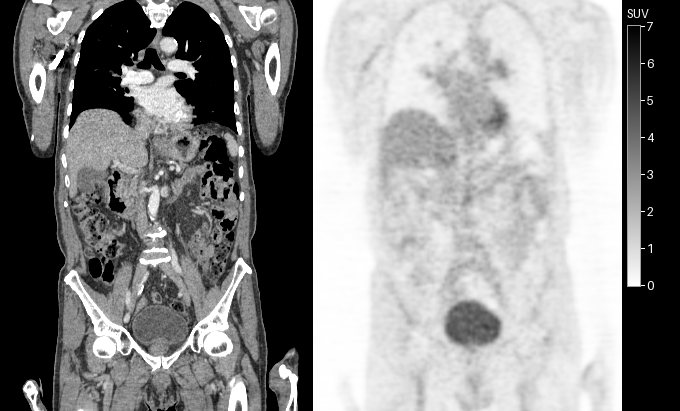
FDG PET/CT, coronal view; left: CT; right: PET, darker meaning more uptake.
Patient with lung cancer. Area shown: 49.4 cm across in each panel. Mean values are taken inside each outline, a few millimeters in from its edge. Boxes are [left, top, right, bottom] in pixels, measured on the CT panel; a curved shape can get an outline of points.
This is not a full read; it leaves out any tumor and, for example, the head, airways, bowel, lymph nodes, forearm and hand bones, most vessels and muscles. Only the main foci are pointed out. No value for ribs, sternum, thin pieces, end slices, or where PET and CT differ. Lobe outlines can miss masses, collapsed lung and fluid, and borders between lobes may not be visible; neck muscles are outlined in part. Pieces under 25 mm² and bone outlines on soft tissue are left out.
The plane lies in the middle of the trunk.
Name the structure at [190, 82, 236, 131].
Left lower lobe, SUVmean about 0.4.
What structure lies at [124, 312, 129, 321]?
Right external iliac artery.
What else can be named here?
Right humerus: [29, 62, 45, 102]; SUVmean about 0.8
Urinary bladder: [132, 307, 187, 343]; peak SUV 5.3 in this picture
Left gluteus minimus: [230, 288, 245, 336]; SUVmean about 0.8
Left upper lobe: [162, 2, 232, 102]; SUVmean about 0.6
Right ribs: [143, 6, 146, 13] and [93, 9, 102, 18] and [77, 30, 84, 41] and [74, 52, 78, 65] and [69, 79, 73, 90] and [67, 102, 71, 115] and [63, 125, 67, 136] and [62, 154, 65, 165] and [65, 174, 68, 185]
Stomach: [157, 131, 198, 160]; SUVmean about 1.2
Right lower lobe: [69, 97, 132, 126]; SUVmean about 0.5
Right atrium: [135, 109, 153, 126]; SUVmean about 2.1
Portal and splenic vein: [113, 159, 137, 173] and [169, 165, 174, 170] and [176, 167, 179, 170]; SUVmean about 2.2
Right scapula: [48, 10, 70, 34] and [33, 0, 51, 3]; SUVmean about 0.6
Pulmonary artery: [126, 71, 151, 83] and [168, 60, 193, 73]; SUVmean about 2.1
Myocardium: [166, 103, 192, 130]; SUVmean about 3.8
Pancreas: [124, 179, 136, 199] and [177, 162, 186, 173]
Left ilium and acetabulum: outline 239,257 250,268 250,273 243,273 232,292 228,310 226,311 226,323 228,326 220,331 213,331 207,336 205,334 201,339 198,351 194,351 186,344 183,348 197,322 200,322 215,308 215,305 229,288 232,283 235,262; SUVmean about 1.1
Right iliopsoas: [84, 262, 130, 323] and [89, 360, 104, 373]; SUVmean about 0.9
Left ribs: [168, 7, 171, 13] and [210, 12, 218, 23] and [225, 35, 231, 46] and [230, 56, 235, 66] and [234, 80, 237, 90] and [234, 101, 238, 113] and [236, 121, 240, 133] and [239, 146, 243, 155] and [239, 166, 242, 175] and [240, 191, 243, 199]
Left ventricle: [169, 108, 182, 122]
Left atrium: [138, 82, 181, 121]; SUVmean about 2.3
Left iliac artery: [170, 247, 179, 271]
Spleen: [224, 133, 237, 156]; SUVmean about 1.4
Right gluteus medius: [62, 298, 75, 338]; SUVmean about 0.8
Vertebrae (parts of four levels): [148, 2, 167, 8] and [149, 9, 165, 26] and [147, 230, 165, 239] and [143, 245, 167, 251] and [140, 256, 169, 265]; SUVmean about 1.2
Right hip bone: outline 72,269 76,271 81,285 104,316 113,324 122,326 142,352 158,358 159,366 157,368 152,370 151,365 136,349 132,349 125,354 121,353 117,349 117,344 115,344 115,348 111,339 95,333 91,317 79,294 65,281 65,275; SUVmean about 1.3
Right upper lobe: [74, 0, 155, 88]; SUVmean about 0.6
Right iliac vein: [130, 262, 145, 309]; SUVmean about 2.1
Left iliac vein: outline 162,262 168,262 181,277 189,295 188,304 183,300 182,292 178,286 160,267; SUVmean about 1.8
Left iliopsoas: outline 182,254 192,260 196,266 206,292 213,286 218,285 232,268 231,283 228,288 209,312 201,318 197,317 194,302 180,270 179,260 and [218, 361, 229, 375]; SUVmean about 0.9
Right femur: [93, 336, 115, 358] and [77, 408, 82, 410]; SUVmean about 0.7
Left scapula: [238, 4, 261, 30]; SUVmean about 0.8
Right middle lobe: [73, 77, 132, 101]; SUVmean about 0.5
Left femur: [204, 331, 231, 356] and [228, 378, 246, 410]; SUVmean about 0.7
Aorta: [148, 185, 159, 218] and [160, 37, 176, 51]; SUVmean about 2.3
Inferior vena cava: [133, 187, 146, 236] and [133, 121, 151, 140]; SUVmean about 1.8
Left humerus: [265, 42, 279, 94] and [260, 7, 275, 23]; SUVmean about 0.8
Left gluteus medius: [240, 275, 254, 334]; SUVmean about 0.8
Liver: [66, 109, 147, 197]; SUVmean about 2.5
Right iliac artery: [126, 292, 129, 308]
Left pubic bone: [162, 352, 179, 368]; SUVmean about 1.1
Right gluteus minimus: [73, 292, 86, 336]; SUVmean about 1.0
Gallbladder: [77, 167, 107, 188]; SUVmean about 1.3